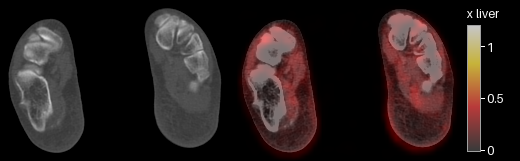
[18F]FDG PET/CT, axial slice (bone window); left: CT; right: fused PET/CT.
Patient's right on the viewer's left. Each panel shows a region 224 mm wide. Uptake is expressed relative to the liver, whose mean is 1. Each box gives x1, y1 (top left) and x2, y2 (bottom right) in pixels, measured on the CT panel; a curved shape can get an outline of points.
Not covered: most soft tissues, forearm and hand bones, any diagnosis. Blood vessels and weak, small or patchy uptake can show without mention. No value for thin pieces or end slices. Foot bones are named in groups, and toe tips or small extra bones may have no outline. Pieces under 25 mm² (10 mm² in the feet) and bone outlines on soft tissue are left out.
The slice passes through the ankles or feet.
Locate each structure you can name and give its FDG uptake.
Left metatarsal bones: x1=155 y1=14 x2=170 y2=26 and x1=181 y1=20 x2=185 y2=22. The left tarsal bones are at x1=156 y1=16 x2=208 y2=95, mean uptake 0.1 times the liver's. Right tarsal bones, x1=16 y1=26 x2=62 y2=131 and x1=57 y1=120 x2=59 y2=124, mean uptake 0.1 times the liver's.